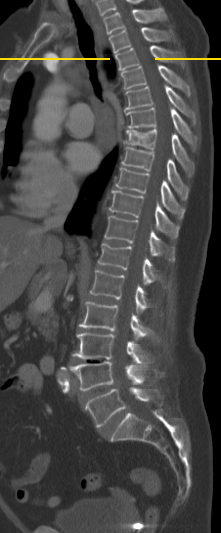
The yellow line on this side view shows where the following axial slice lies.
The line runs through the body of T3.
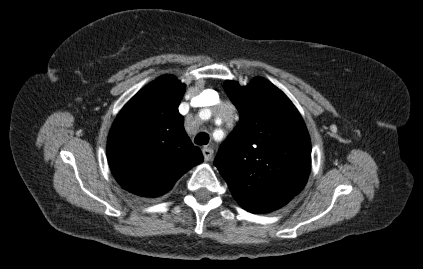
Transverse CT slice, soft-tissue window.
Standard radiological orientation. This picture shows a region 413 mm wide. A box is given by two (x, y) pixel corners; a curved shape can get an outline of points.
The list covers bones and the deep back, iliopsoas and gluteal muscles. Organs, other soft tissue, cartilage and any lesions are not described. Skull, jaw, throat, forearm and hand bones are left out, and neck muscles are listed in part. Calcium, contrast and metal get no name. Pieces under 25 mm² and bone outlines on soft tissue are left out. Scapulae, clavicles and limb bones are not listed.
Labeled structures:
T3: (189, 163)-(220, 191) and outline (186, 197) (194, 199) (199, 205) (220, 200) (217, 207) (210, 208) (206, 212) (202, 220) (202, 231) (198, 233) (195, 230) (196, 212) (184, 201)
Part of T4: (223, 211)-(232, 216)
Left rib 2: (272, 80)-(303, 116)
Left rib 3: (312, 148)-(319, 176)
Left rib 4: (236, 208)-(272, 223)
Right rib 2: (113, 83)-(142, 114)
Right rib 3: (99, 151)-(108, 181)
Right rib 4: (152, 203)-(169, 211)
Sternum: (194, 64)-(231, 78)
Left paraspinal muscles: (206, 211)-(235, 231)
Right paraspinal muscles: (166, 208)-(194, 228)